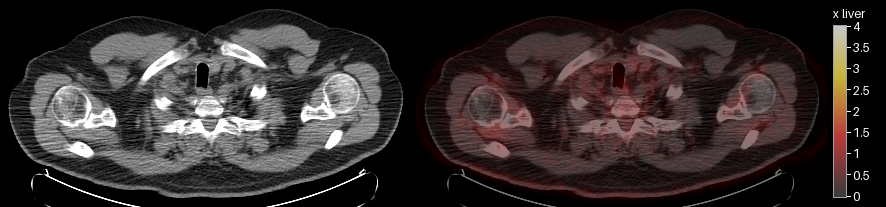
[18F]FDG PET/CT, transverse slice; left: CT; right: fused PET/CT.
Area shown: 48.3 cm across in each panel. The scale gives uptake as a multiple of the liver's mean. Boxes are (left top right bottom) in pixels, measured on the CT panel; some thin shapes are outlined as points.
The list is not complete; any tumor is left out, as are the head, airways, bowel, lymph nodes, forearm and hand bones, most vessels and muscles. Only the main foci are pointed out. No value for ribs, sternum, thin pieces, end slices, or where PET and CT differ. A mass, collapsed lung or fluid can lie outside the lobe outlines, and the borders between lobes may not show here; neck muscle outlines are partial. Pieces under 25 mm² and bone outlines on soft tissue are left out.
Lower neck and top of the chest.
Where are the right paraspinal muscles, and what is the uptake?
At (179 135 206 157); about 0.3 x liver.
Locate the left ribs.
At (250 85 264 99) and (227 116 264 130).
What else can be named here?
Right scapula: (82 107 115 127) and (68 142 91 155); about 0.5 x liver
Vertebrae (parts of two levels): (195 99 223 115) and (179 119 240 136) and (206 135 213 140); about 0.6 x liver
Right humerus: (53 86 91 128); about 0.2 x liver
Right ribs: (155 96 171 109) and (164 118 191 132)
Left paraspinal muscles: (216 133 241 156); about 0.3 x liver
Left scapula: (301 102 336 120) and (326 130 343 147); about 0.4 x liver
Left humerus: (323 74 359 114); about 0.2 x liver
Right lobe of the thyroid: (191 57 203 69)
Right clavicle: outline 171,51 178,53 179,57 143,81 143,76 148,68
Left clavicle: (224 44 265 67)
Left lobe of the thyroid: (204 57 221 73)